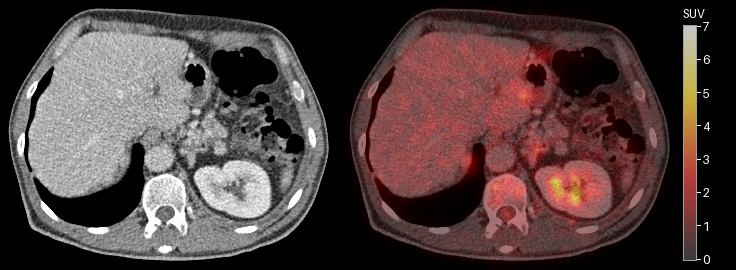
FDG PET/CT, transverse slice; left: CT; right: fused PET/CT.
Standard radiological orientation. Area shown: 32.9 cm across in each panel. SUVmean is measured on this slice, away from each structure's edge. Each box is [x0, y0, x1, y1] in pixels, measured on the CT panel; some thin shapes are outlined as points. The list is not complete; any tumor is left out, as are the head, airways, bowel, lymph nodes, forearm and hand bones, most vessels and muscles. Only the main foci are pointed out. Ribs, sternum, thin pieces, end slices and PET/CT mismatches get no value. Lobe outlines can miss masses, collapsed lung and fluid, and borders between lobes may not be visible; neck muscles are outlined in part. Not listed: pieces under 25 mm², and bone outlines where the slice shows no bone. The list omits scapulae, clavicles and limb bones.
Lower chest and upper abdomen.
Anatomy and uptake:
- Left adrenal gland: [180, 146, 206, 166]
- Left kidney: [194, 160, 270, 217]; SUVmean 2.0
- Liver: [28, 32, 189, 197]; SUVmean 1.3
- Right lower lobe: outline 136,146 142,149 141,192 136,205 121,219 98,226 70,222 54,213 40,196 36,180 46,192 65,200 112,189 130,179 and [30, 70, 52, 120]; SUVmean 0.2
- Pancreas: [193, 113, 227, 154]; SUVmean 1.1
- Spleen: [282, 167, 292, 186]
- Stomach: [180, 60, 210, 105]; SUVmean 1.1
- Aorta: [145, 146, 175, 171]; SUVmean 1.0
- Inferior vena cava: [123, 124, 144, 139]; SUVmean 1.3
- Portal and splenic vein: [188, 130, 198, 142]
- Left deep back muscles: [173, 223, 236, 251]; SUVmean 0.6
- Right deep back muscles: [108, 224, 161, 249]; SUVmean 0.6
- Vertebrae (parts of two levels): [143, 174, 187, 237] and [160, 246, 170, 251]; SUVmean 2.0
- Right ribs: [28, 81, 36, 94] and [17, 133, 24, 152] and [40, 200, 56, 219] and [88, 227, 106, 233]
- Left ribs: [296, 90, 303, 99] and [308, 127, 315, 145] and [288, 189, 301, 206] and [237, 226, 256, 233]
Increased uptake in or close to the left kidney lies at [211, 179, 220, 194] and [231, 190, 238, 201]; highest among them: peak SUV 4.9 in this picture.